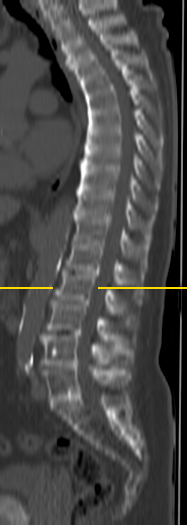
Sagittal CT along the spine; the yellow line, broken over the vertebra, marks the level of the next picture.
The line runs through the body of L2.
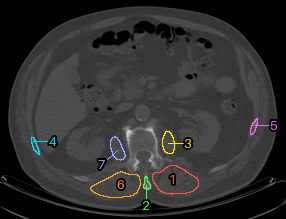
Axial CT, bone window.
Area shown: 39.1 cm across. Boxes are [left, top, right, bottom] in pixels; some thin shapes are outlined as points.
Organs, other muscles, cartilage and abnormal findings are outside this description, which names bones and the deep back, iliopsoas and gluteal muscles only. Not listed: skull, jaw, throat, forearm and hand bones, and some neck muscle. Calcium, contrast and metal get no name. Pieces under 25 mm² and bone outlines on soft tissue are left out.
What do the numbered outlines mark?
1: left deep back muscles
2: L1 vertebra
3: left psoas
4: right 11th rib
5: left 11th rib
6: right deep back muscles
7: right psoas
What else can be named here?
L2 vertebra: [118, 126, 171, 172]
Left 12th rib: [211, 164, 227, 172]
Right 12th rib: [73, 176, 88, 180]